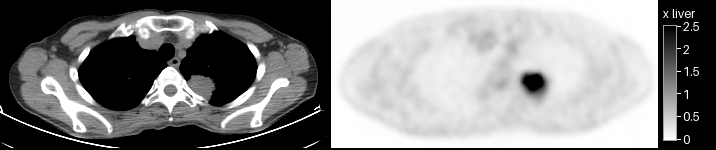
[18F]FDG PET/CT, transverse slice; left: CT; right: PET, darker meaning more uptake.
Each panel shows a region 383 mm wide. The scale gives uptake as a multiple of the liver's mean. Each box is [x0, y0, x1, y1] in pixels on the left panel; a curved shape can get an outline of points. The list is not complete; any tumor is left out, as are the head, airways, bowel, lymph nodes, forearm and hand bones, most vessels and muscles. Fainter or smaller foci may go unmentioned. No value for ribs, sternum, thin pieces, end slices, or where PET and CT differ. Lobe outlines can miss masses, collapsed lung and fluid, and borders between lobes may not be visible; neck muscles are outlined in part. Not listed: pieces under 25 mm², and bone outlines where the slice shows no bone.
The slice passes through the chest.
| Structure | Location | Uptake |
|---|---|---|
| left upper lobe | [180, 32, 255, 104] | mean uptake 0.2 times the liver's |
| right upper lobe | [78, 36, 166, 109] | mean uptake 0.2 times the liver's |
| left deep back muscles | [174, 103, 196, 118] | mean uptake 0.4 times the liver's |
| right deep back muscles | [141, 104, 166, 119] | mean uptake 0.4 times the liver's |
| left clavicle | [185, 27, 195, 38] | - |
| right clavicle | [137, 26, 150, 38] | - |
| left scapula | outline 280,77 285,77 288,83 273,92 262,113 260,125 251,124 254,117 252,110 238,113 222,125 223,120 231,113 261,100 272,83 | - |
| right scapula | outline 48,75 53,76 72,99 84,103 103,116 111,129 108,130 97,116 80,110 76,117 84,130 75,130 58,98 45,93 41,88 42,79 | mean uptake 0.4 times the liver's |
| sternum | [142, 16, 192, 31] | - |
| vertebrae (parts of two levels) | [158, 68, 181, 82] and [145, 81, 194, 106] and [166, 102, 173, 110] | - |
| right ribs | [111, 23, 128, 38] and [79, 49, 88, 62] and [71, 69, 77, 81] and [150, 82, 156, 92] and [78, 87, 93, 103] | - |
| left ribs | [207, 22, 216, 32] and [248, 45, 259, 57] and [257, 66, 263, 79] and [183, 82, 201, 102] and [229, 89, 252, 107] | - |
There is a focus of increased uptake in the left lung field, in or next to the left upper lobe (peak above 2.5 times the liver's mean, the top of the scale), at [190, 73, 214, 94].